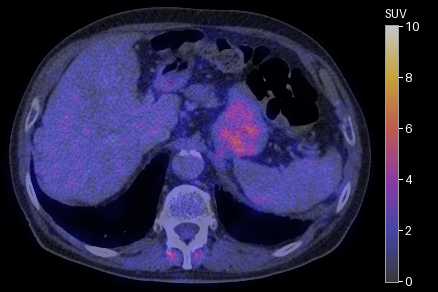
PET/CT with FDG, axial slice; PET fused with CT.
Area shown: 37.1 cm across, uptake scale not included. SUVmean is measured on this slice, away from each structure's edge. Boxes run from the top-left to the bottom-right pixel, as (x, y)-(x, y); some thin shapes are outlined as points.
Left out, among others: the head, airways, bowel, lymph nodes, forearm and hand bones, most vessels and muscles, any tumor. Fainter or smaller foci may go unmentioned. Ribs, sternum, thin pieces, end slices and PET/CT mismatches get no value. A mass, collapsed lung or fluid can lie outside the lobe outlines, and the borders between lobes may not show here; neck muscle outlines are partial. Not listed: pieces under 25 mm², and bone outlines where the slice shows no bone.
Level of the lung bases and upper abdomen.
| Structure | Location | Uptake |
|---|---|---|
| liver | (34, 32)-(179, 203) | mean SUV 1.9 |
| lower lobe of the left lung | (216, 189)-(309, 245) | mean SUV 0.4 |
| lower lobe of the right lung | (32, 155)-(167, 246) | mean SUV 0.3 |
| pancreas | (185, 84)-(216, 105) | - |
| spleen | (234, 146)-(342, 212) | mean SUV 1.8 |
| stomach with its contents | (209, 81)-(267, 157) and (157, 53)-(195, 89) | mean SUV 3.0; within 1 cm of its outline or inside it: SUV up to 5.5 here |
| aorta | (173, 150)-(204, 179) | mean SUV 1.8 |
| IVC | (139, 126)-(168, 151) | mean SUV 2.0 |
| portal or splenic vein | (143, 92)-(153, 103) | - |
| left paraspinal muscles | (194, 244)-(259, 269) | mean SUV 1.3 |
| right paraspinal muscles | (126, 243)-(181, 268) | mean SUV 1.8 |
| vertebrae (parts of two levels) | (160, 186)-(213, 243) and outline (176, 240) (186, 246) (191, 241) (201, 241) (202, 245) (190, 253) (190, 268) (183, 268) (185, 257) (182, 250) (176, 246) (168, 245) | mean SUV 1.7 |
| right ribs | (25, 98)-(38, 129) and (26, 177)-(38, 209) and (154, 220)-(160, 230) and (88, 247)-(116, 256) | - |
| left ribs | (343, 121)-(355, 145) and (336, 184)-(349, 212) and (273, 243)-(299, 256) | - |